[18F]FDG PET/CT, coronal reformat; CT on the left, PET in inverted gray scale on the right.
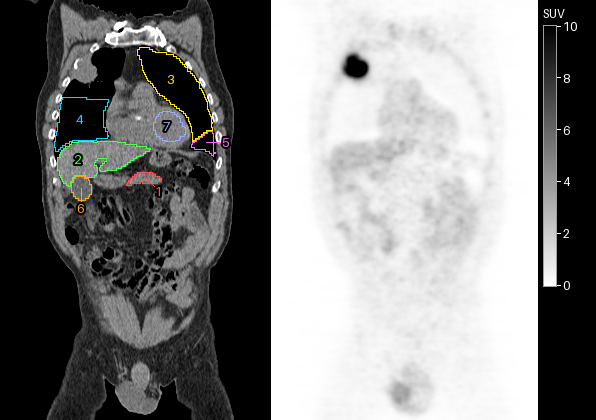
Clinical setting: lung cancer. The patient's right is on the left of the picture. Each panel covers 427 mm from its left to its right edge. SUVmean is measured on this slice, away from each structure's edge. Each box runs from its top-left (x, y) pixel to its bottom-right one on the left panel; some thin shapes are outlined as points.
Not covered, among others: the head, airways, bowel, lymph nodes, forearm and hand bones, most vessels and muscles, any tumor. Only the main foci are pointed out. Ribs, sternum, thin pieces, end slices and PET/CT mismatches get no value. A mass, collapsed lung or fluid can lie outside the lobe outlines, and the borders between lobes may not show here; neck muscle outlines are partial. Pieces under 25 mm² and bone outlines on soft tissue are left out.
The plane lies in the front part of the trunk.
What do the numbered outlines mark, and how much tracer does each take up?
1: pancreas, mean SUV 0.9, below the liver
2: liver, mean SUV 2.2
3: upper lobe of the left lung, mean SUV 0.3, well below the liver
4: middle lobe of the right lung, mean SUV 0.3, well below the liver
5: lower lobe of the left lung, mean SUV 0.1, well below the liver
6: gallbladder, mean SUV 1.6, below the liver
7: left ventricle, mean SUV 1.4, below the liver
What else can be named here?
Lower lobe of the right lung: (55, 150) to (59, 156)
Upper lobe of the right lung: (63, 49) to (124, 100); mean SUV 0.6, well below the liver
Stomach with its contents: (149, 148) to (170, 166) and (98, 174) to (127, 186); mean SUV 1.2, below the liver
Heart muscle: outline (156, 105) (175, 107) (187, 118) (190, 136) (184, 143) (175, 147) (165, 147) (164, 145) (153, 143) (146, 136) (143, 128) (144, 116); mean SUV 1.4, below the liver
Right atrium: (104, 97) to (125, 138); mean SUV 1.5, below the liver
Right ventricle: (123, 96) to (155, 143); mean SUV 1.7, below the liver
Aorta: (115, 81) to (121, 85)
Portal or splenic vein: (98, 159) to (103, 162)
Pulmonary artery: (133, 82) to (152, 96); mean SUV 1.6, below the liver
Right clavicle: (114, 22) to (124, 29)
Sternum: (117, 26) to (155, 44)
Right ribs: (104, 34) to (108, 42) and (90, 43) to (98, 51) and (73, 58) to (82, 68) and (62, 77) to (69, 85) and (56, 96) to (60, 102) and (52, 111) to (58, 119) and (48, 129) to (54, 138) and (50, 156) to (55, 166) and (53, 178) to (55, 183)
Left ribs: (186, 62) to (190, 70) and (199, 79) to (204, 87) and (207, 94) to (212, 104) and (212, 112) to (217, 121) and (216, 131) to (221, 141) and (216, 157) to (220, 168) and (213, 180) to (220, 190)
A focus of increased uptake lies in the chest, right of the midline, next to the upper lobe of the right lung, at (70, 51) to (97, 80); peak above the display maximum of SUV 10.